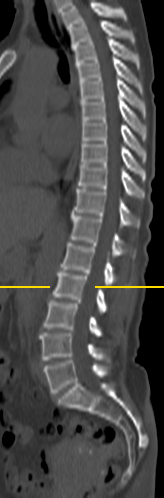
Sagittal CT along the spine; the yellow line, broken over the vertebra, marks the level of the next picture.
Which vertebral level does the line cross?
The slice is at L2.
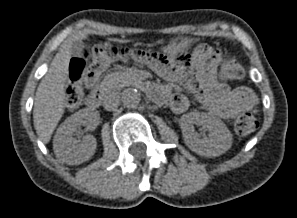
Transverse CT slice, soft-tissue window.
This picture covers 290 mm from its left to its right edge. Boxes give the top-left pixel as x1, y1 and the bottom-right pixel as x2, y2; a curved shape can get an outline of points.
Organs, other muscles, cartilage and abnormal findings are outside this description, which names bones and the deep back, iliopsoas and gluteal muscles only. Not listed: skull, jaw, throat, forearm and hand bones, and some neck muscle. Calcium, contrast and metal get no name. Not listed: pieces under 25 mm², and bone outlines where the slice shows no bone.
The part of L1 is at x1=140 y1=176 x2=150 y2=190 and x1=151 y1=157 x2=157 y2=166. L2 vertebra at x1=108 y1=113 x2=174 y2=172. The left 9th rib is at x1=251 y1=68 x2=260 y2=81. Left 10th rib at x1=263 y1=96 x2=268 y2=107. Left 11th rib: x1=246 y1=137 x2=256 y2=149. Right 9th rib: x1=35 y1=65 x2=46 y2=78. Right 10th rib at x1=26 y1=97 x2=33 y2=110. The right 11th rib is at x1=38 y1=141 x2=45 y2=152. Left deep back muscles at x1=154 y1=153 x2=203 y2=193. Right deep back muscles: x1=77 y1=170 x2=139 y2=197. Left psoas at x1=154 y1=117 x2=176 y2=140. Right psoas: x1=101 y1=125 x2=116 y2=158.